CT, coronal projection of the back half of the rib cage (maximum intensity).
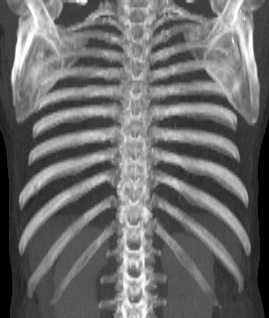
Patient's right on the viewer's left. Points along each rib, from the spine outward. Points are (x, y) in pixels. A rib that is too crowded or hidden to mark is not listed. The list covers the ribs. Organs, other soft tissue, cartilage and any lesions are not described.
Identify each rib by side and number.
Right 1st rib: (108, 9)
Right 2nd rib: (108, 21) (87, 25)
Right 3rd rib: (108, 37)
Right 4th rib: (108, 55) (87, 52)
Right 5th rib: (107, 73) (87, 72) (66, 74)
Right 6th rib: (107, 91) (86, 93) (65, 93)
Right 7th rib: (106, 111) (85, 113) (64, 116)
Right 8th rib: (105, 134) (84, 137) (63, 142)
Right 9th rib: (105, 156) (84, 162) (63, 168)
Right 10th rib: (105, 176) (84, 187) (63, 197)
Right 11th rib: (105, 203) (84, 219) (64, 238)
Right 12th rib: (105, 234) (85, 257) (64, 282)
Left 1st rib: (166, 7)
Left 2nd rib: (167, 18) (207, 21)
Left 3rd rib: (167, 34) (187, 25)
Left 4th rib: (167, 53) (187, 47)
Left 5th rib: (166, 73) (187, 66)
Left 6th rib: (165, 91) (186, 88) (207, 87)
Left 7th rib: (164, 111) (185, 110) (206, 111)
Left 8th rib: (164, 135) (184, 136) (205, 139)
Left 9th rib: (163, 156) (184, 162) (205, 168)
Left 10th rib: (163, 178) (184, 189) (205, 200)
Left 11th rib: (163, 203) (184, 219) (205, 236)
Left 12th rib: (164, 233) (185, 259) (205, 286)